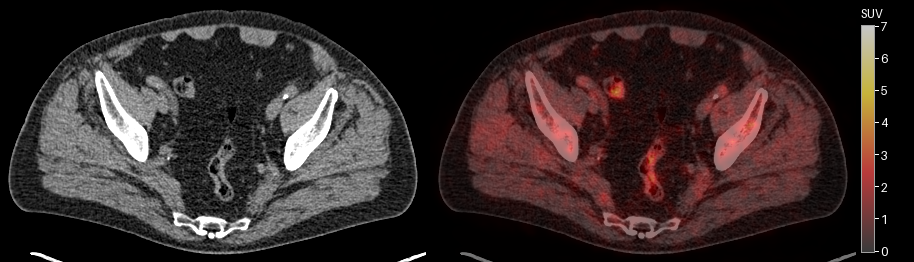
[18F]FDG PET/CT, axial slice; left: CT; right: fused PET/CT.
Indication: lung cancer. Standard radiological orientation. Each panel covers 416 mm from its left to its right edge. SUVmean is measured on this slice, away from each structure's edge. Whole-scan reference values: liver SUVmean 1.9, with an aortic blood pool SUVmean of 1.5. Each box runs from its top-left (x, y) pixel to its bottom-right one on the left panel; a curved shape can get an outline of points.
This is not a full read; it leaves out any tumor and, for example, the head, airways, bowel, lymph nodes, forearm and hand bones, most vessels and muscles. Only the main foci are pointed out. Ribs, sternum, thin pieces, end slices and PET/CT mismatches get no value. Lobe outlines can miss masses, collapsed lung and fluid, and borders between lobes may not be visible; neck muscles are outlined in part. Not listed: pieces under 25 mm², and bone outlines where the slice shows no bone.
The slice passes through the pelvis.
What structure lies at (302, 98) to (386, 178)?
Left gluteus medius, SUVmean 1.0.
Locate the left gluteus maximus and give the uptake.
Outline (365, 172) (376, 172) (380, 176) (380, 188) (370, 197) (322, 209) (261, 237) (251, 234) (251, 227) (256, 222) (299, 190); SUVmean 0.7.
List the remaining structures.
Left gluteus minimus: outline (345, 92) (358, 96) (346, 128) (326, 151) (314, 155) (333, 126) (339, 99); SUVmean 0.8
Sacrum: (173, 212) to (249, 237); SUVmean 0.8
Right external iliac vein: (157, 93) to (169, 114)
Left external iliac artery: (282, 85) to (296, 98)
Right gluteus minimus: outline (83, 75) (92, 79) (99, 112) (121, 142) (121, 148) (99, 134) (88, 118) (80, 91); SUVmean 0.7
Left ilium: (285, 89) to (336, 169); SUVmean 1.8
Right gluteus maximus: outline (42, 158) (81, 165) (127, 182) (158, 199) (172, 228) (159, 231) (138, 215) (101, 201) (56, 191) (43, 180); SUVmean 0.8
Left external iliac vein: (265, 96) to (283, 118)
Left iliopsoas: (280, 75) to (333, 129); SUVmean 1.1
Right external iliac artery: (147, 76) to (172, 97)
Right ilium: (96, 72) to (147, 161); SUVmean 1.6
Right iliopsoas: (100, 65) to (156, 123); SUVmean 1.0
Right gluteus medius: (42, 82) to (126, 169); SUVmean 1.2